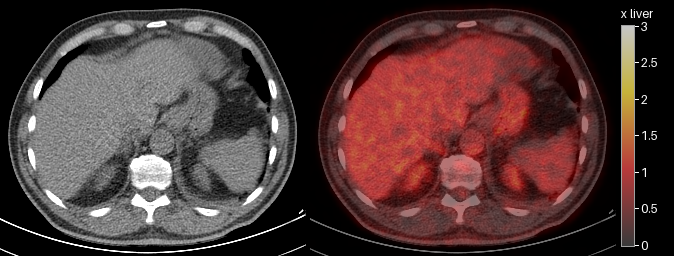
18F-FDG PET/CT, axial slice; CT on the left, PET fused with CT on the right.
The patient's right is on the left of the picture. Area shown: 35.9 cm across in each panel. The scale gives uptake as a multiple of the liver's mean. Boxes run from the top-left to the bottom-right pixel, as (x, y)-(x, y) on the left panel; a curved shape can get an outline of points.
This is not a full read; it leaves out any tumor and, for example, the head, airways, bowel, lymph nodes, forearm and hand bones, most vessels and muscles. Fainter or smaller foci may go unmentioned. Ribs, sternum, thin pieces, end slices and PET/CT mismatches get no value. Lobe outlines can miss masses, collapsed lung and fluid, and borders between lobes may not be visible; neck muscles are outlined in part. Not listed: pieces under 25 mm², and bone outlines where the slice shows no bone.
Lower chest and upper abdomen.
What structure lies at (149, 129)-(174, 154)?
Aorta, about 0.8 x liver.
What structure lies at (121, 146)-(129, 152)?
Right adrenal.
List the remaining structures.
Spleen: (199, 130)-(263, 191); about 0.8 x liver
Right kidney: (99, 167)-(114, 184)
Vertebrae (parts of two levels): (132, 156)-(170, 173) and (133, 195)-(140, 201) and (160, 196)-(167, 200) and outline (141, 200) (149, 203) (157, 200) (167, 201) (168, 203) (155, 207) (151, 214) (152, 220) (148, 222) (148, 212) (143, 207) (132, 203)
Right paraspinal muscles: (88, 206)-(145, 231); about 0.3 x liver
Upper lobe of the left lung: outline (244, 50) (251, 53) (253, 63) (258, 65) (265, 79) (269, 91) (265, 100) (262, 99) (257, 87) (249, 81) (248, 75) (252, 66) (245, 60)
Liver: (34, 39)-(193, 198); mean uptake on this slice 1.0 times the whole liver's mean
Stomach with its contents: (171, 82)-(216, 134); about 1.0 x liver
IVC: (129, 121)-(137, 129)
Middle lobe of the right lung: outline (79, 47) (80, 50) (73, 58) (66, 61) (61, 67) (57, 77) (42, 90) (43, 85) (58, 62) (67, 53)
Right ribs: (34, 80)-(41, 97) and (29, 116)-(34, 130) and (28, 149)-(34, 168) and (46, 191)-(63, 206) and (90, 208)-(109, 215)
Sternum: (150, 22)-(162, 26)
Left paraspinal muscles: (156, 206)-(210, 232); about 0.3 x liver
Left ribs: (268, 80)-(275, 98) and (272, 117)-(277, 132) and (269, 147)-(276, 163) and (245, 188)-(261, 204) and (197, 208)-(218, 215)